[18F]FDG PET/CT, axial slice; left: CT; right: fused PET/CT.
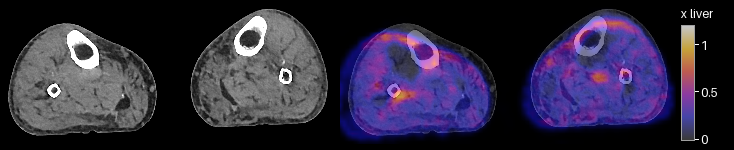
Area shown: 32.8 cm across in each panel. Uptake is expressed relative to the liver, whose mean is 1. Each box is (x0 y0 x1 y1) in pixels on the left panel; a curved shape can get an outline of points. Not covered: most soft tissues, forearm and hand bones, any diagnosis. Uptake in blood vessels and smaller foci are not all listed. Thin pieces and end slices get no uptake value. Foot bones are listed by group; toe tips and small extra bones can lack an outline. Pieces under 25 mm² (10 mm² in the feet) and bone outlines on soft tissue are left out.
The slice passes through the lower legs.
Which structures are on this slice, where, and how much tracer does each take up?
Left fibula at (280 68 291 82). Right fibula: (48 83 59 96). Left tibia, (234 16 267 56), mean uptake 0.3 times the liver's. The right tibia is at (66 29 99 68), mean uptake 0.4 times the liver's.